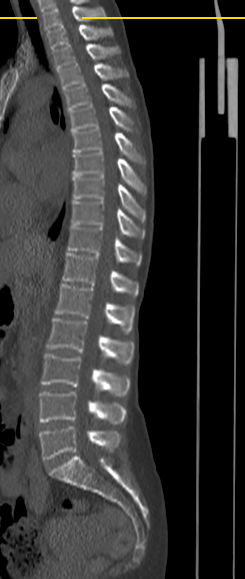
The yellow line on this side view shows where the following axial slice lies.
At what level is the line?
The slice is at T1.
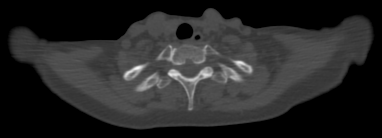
CT, axial slice, bone window.
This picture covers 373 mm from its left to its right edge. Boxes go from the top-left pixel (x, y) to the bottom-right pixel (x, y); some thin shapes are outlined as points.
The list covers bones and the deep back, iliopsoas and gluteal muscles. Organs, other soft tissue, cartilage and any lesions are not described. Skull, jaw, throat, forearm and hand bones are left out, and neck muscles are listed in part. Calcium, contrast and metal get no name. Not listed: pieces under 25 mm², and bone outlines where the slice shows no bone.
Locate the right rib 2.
At (133, 73) to (159, 91).
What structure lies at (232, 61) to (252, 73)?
Left rib 1.
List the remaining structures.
T1: (170, 45) to (204, 64) and outline (199, 71) (211, 75) (195, 84) (192, 107) (189, 109) (189, 96) (184, 87) (170, 77) (169, 73) (180, 73) (184, 78) (194, 78)
Part of T2: (201, 67) to (226, 83) and (158, 76) to (171, 87) and (169, 68) to (178, 72)
Right rib 1: (122, 64) to (147, 80) and (157, 49) to (167, 59)
Left paraspinal muscles: (196, 82) to (223, 104)
Right paraspinal muscles: (158, 84) to (184, 104)
Left rib 2: (219, 64) to (244, 81)